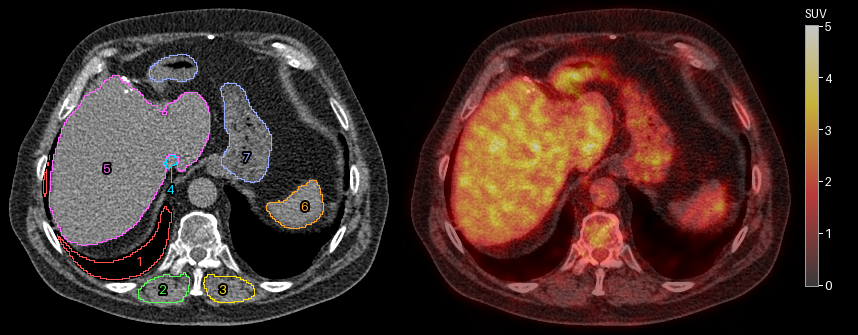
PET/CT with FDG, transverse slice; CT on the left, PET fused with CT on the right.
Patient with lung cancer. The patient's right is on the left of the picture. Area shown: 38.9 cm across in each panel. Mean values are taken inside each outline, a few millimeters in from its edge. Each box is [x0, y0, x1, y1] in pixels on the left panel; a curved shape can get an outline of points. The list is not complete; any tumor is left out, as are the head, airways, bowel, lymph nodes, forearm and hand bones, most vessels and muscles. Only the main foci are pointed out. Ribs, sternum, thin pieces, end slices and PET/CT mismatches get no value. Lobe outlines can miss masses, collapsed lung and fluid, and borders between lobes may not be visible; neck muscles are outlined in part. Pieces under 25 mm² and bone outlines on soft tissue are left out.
Level of the lung bases and upper abdomen.
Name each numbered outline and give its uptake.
1: lower lobe of the right lung, mean SUV 0.5, well below the liver
2: right paraspinal muscles, mean SUV 0.8
3: left paraspinal muscles, mean SUV 0.8
4: IVC
5: liver, mean SUV 2.8
6: spleen, mean SUV 1.7, below the liver
7: stomach with its contents, mean SUV 2.1; in or next to it: SUV up to 4.5 here
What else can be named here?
Lower lobe of the left lung: outline 226,186 240,195 249,216 264,231 283,239 314,239 320,234 330,238 320,246 305,270 280,278 260,275 235,248 230,230 232,203 224,190 and [331, 211, 342, 231]; mean SUV 0.4, well below the liver
Aorta: [187, 177, 216, 207]; mean SUV 1.8, below the liver
Portal or splenic vein: [158, 105, 165, 110]
Vertebrae (parts of two levels): [170, 212, 220, 275] and [190, 269, 202, 295]; mean SUV 2.2
Right ribs: [60, 99, 72, 118] and [38, 155, 46, 178] and [43, 222, 60, 251] and [158, 245, 177, 270] and [104, 283, 134, 291]
Left ribs: [331, 97, 346, 127] and [351, 165, 359, 191] and [331, 226, 345, 251] and [219, 247, 239, 271] and [261, 282, 291, 290]